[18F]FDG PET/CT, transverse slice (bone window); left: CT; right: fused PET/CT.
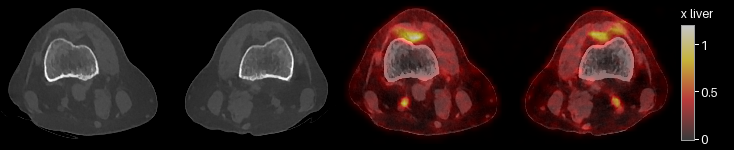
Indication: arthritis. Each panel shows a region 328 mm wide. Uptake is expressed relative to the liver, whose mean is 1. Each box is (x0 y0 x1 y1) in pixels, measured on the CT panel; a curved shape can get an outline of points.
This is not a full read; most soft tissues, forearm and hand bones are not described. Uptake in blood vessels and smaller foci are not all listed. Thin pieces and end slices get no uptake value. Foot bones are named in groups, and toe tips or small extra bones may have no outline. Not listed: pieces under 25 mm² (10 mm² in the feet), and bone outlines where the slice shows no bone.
Knee region.
Structures:
- Left femur: (238 35 294 80); mean uptake 0.1 times the liver's
- Right femur: (43 37 99 82); mean uptake 0.1 times the liver's
A focus of increased uptake lies in the right knee region, next to the right femur, at (63 33 81 40); peak uptake 1.1 times the liver's mean. There is a focus of increased uptake in the left knee region, next to the left femur (peak uptake 0.9 times the liver's mean), at (251 33 264 38). A blood vessel, other physiologic uptake, inflammation or a lesion can look like this.